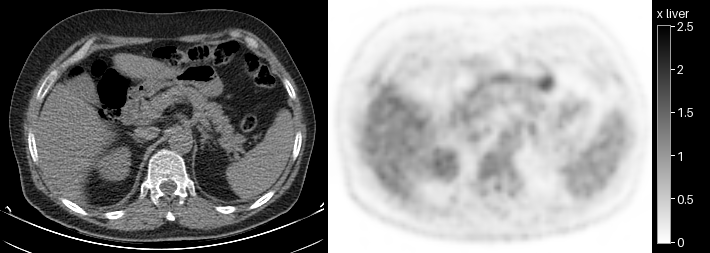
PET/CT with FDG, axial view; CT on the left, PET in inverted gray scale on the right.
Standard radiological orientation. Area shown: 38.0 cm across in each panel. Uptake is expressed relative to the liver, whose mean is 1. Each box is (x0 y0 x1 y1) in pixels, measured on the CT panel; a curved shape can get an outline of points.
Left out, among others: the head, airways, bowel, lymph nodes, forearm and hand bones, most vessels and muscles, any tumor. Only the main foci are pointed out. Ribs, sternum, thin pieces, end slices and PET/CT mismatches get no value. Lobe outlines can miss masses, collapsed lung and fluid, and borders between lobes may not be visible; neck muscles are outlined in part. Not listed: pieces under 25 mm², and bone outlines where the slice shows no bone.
Abdomen.
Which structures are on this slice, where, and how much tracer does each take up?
[{"structure": "left adrenal gland", "location": "(197 125 211 143)"}, {"structure": "right adrenal gland", "location": "(129 134 142 143)"}, {"structure": "gallbladder", "location": "(83 79 92 93)"}, {"structure": "right kidney", "location": "(96 147 130 180)", "uptake": "mean uptake 1.2 times the liver's"}, {"structure": "liver", "location": "(37 76 115 203) and (113 53 179 78)", "uptake": "mean uptake on this slice 1.0 times the whole liver's mean"}, {"structure": "pancreas", "location": "outline 175,85 196,89 208,102 218,104 234,133 243,136 241,148 222,146 221,134 216,126 209,119 199,116 198,112 194,112 192,103 185,97 161,107 160,112 156,108 149,108 142,113 140,104 144,100 150,100 154,95 164,93", "uptake": "mean uptake 0.6 times the liver's"}, {"structure": "spleen", "location": "(226 109 293 198)", "uptake": "mean uptake 0.8 times the liver's"}, {"structure": "stomach", "location": "(140 65 223 96)", "uptake": "mean uptake 0.7 times the liver's"}, {"structure": "aorta", "location": "(169 127 192 152)", "uptake": "mean uptake 0.9 times the liver's"}, {"structure": "inferior vena cava", "location": "(134 126 159 139)", "uptake": "mean uptake 0.8 times the liver's"}, {"structure": "portal and splenic vein", "location": "(143 109 160 117) and (194 113 209 126)"}, {"structure": "left deep back muscles", "location": "(176 200 222 226)", "uptake": "mean uptake 0.3 times the liver's"}, {"structure": "right deep back muscles", "location": "(118 201 164 227)", "uptake": "mean uptake 0.3 times the liver's"}, {"structure": "vertebrae (parts of two levels)", "location": "(147 150 187 202) and (166 213 173 220)", "uptake": "mean uptake 1.0 times the liver's"}, {"structure": "right ribs", "location": "(37 79 50 98) and (29 135 37 161) and (141 183 148 196) and (63 200 85 214) and (106 212 123 218)"}, {"structure": "left ribs", "location": "(285 81 295 98) and (293 134 300 158) and (188 182 194 194) and (250 193 272 208) and (216 207 233 212)"}]